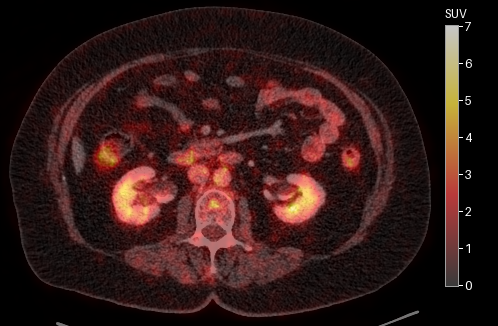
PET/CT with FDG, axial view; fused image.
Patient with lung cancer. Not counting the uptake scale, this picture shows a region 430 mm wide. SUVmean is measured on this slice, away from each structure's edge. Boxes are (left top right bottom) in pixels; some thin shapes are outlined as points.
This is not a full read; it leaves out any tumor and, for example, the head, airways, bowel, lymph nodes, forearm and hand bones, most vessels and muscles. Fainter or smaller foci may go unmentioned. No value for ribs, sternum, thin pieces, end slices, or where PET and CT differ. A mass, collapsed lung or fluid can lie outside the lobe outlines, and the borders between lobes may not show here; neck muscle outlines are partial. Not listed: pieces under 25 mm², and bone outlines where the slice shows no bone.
Abdominal level.
| Structure | Location | Uptake |
|---|---|---|
| left kidney | (273 174 325 223) | SUVmean about 3.4 |
| right kidney | (112 167 159 224) | SUVmean about 3.4 |
| liver | (72 137 85 172) | - |
| pancreas | (189 139 217 156) | SUVmean about 1.7 |
| aorta | (213 168 231 186) | SUVmean about 3.0 |
| inferior vena cava | (187 164 208 183) | SUVmean about 2.5 |
| left deep back muscles | (220 250 291 286) | SUVmean about 0.8 |
| right deep back muscles | (132 247 206 281) | SUVmean about 1.0 |
| left psoas | (238 199 249 237) | - |
| right psoas | (177 197 189 232) | SUVmean about 0.9 |
| vertebra | outline 213,188 231,199 234,220 229,233 249,249 239,243 220,246 214,251 212,261 206,244 193,244 186,239 197,232 195,208 198,199 | SUVmean about 2.1 |
On PET there is increased uptake at (289 205 297 212), in or next to the left kidney (peak SUV 5.8 in this picture).